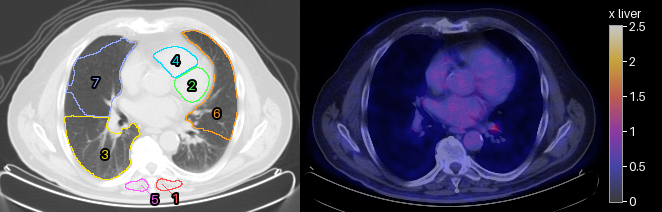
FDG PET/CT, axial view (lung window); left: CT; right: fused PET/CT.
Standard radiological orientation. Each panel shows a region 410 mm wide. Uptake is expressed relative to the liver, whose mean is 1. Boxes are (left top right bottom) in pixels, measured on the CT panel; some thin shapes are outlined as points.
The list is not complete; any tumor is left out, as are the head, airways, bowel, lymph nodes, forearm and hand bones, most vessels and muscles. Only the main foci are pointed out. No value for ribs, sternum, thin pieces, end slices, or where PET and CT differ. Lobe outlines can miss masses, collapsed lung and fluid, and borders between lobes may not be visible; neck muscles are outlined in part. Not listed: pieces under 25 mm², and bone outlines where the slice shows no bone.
The slice passes through the chest.
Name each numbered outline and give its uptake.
1: left deep back muscles, mean uptake 0.3 times the liver's
2: myocardium, mean uptake 0.7 times the liver's
3: right lower lobe, mean uptake 0.3 times the liver's
4: right ventricle, mean uptake 0.5 times the liver's
5: right deep back muscles, mean uptake 0.3 times the liver's
6: left upper lobe, mean uptake 0.2 times the liver's
7: right middle lobe, mean uptake 0.3 times the liver's
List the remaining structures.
Left lower lobe: (171 128 229 172); mean uptake 0.3 times the liver's
Right upper lobe: outline 106,35 122,37 102,46 95,52 78,56 96,38 and (64 93 85 116) and (68 68 73 84)
Left atrium: (132 95 177 124); mean uptake 0.7 times the liver's
Right atrium: (121 55 144 89); mean uptake 0.6 times the liver's
Aorta: (142 69 166 92) and (159 131 178 150); mean uptake 0.7 times the liver's
Left scapula: outline 263,122 265,122 266,125 262,132 246,150 242,151 252,138 255,129
Right scapula: outline 34,124 37,124 41,127 47,140 54,150 52,150 37,134 33,126
Sternum: (139 22 161 32)
Vertebrae (parts of two levels): outline 144,137 149,137 157,145 161,152 161,164 175,177 174,179 155,173 158,165 152,160 144,164 148,173 139,171 141,159 137,157 134,148 and (133 175 138 180) and (147 178 155 186)
Right ribs: (67 43 85 65) and (57 86 64 109) and outline 58,129 60,131 62,130 64,134 71,153 70,157 72,162 63,149 59,138 and outline 135,160 137,160 139,166 127,180 114,185 106,185 106,182 125,173
Left ribs: (216 38 233 59) and (237 77 243 98) and (233 114 243 141) and outline 164,157 189,173 201,174 213,169 216,171 222,167 207,179 194,180 177,176 164,164